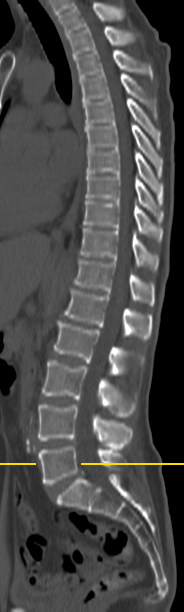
Sagittal CT along the spine; the yellow line, broken over the vertebra, marks the level of the next picture.
The line runs through the body of L5.
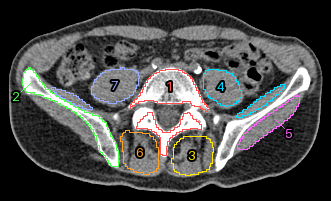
Axial CT, soft-tissue window.
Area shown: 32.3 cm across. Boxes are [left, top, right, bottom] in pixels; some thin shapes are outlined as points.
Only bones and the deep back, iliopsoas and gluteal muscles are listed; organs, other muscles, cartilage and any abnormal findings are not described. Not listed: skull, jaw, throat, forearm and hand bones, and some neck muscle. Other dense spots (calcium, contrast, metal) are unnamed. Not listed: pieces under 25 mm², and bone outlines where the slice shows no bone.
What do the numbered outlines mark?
1: L5 vertebra
2: right ilium
3: left deep back muscles
4: left psoas and iliacus
5: left gluteus medius
6: right deep back muscles
7: right psoas and iliacus
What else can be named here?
Left ilium: outline 299,67 304,67 309,75 307,88 251,123 236,141 232,155 217,171 217,149 228,122 249,118 269,106 287,89
Sacrum: [213, 115, 218, 123]
Right gluteus medius: outline 34,96 47,99 78,116 92,132 93,145 39,108 34,103